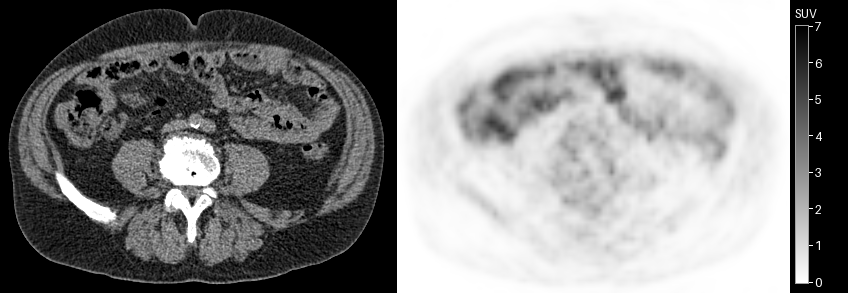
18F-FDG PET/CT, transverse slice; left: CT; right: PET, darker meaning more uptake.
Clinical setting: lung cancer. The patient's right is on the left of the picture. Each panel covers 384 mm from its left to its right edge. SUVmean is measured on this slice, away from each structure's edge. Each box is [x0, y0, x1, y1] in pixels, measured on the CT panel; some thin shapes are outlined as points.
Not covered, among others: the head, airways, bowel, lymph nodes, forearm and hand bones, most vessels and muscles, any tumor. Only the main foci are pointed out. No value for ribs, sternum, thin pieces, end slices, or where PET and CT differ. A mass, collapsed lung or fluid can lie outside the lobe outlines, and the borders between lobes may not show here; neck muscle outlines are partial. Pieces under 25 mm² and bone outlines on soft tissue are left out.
Lower abdomen, at the iliac crests.
Anatomy and uptake:
Left common iliac artery: [202, 120, 215, 132]
Right common iliac artery: [189, 115, 201, 126]
Inferior vena cava: [164, 119, 186, 130]
Left deep back muscles: [201, 208, 261, 261]; SUVmean about 0.8
Right deep back muscles: [127, 210, 185, 260]; SUVmean about 0.7
Left psoas: [226, 145, 266, 190]; SUVmean about 0.8
Right psoas: [113, 140, 154, 192]; SUVmean about 0.8
Right ilium: outline 58,170 82,196 114,213 114,221 102,223 93,220 67,198 56,179 55,171; SUVmean about 1.2
Vertebrae (parts of two levels): [160, 140, 218, 184] and [204, 188, 215, 196] and [166, 190, 180, 206] and outline 176,194 183,196 190,208 204,194 211,199 211,204 195,217 192,241 187,236 189,219 180,207 172,204; SUVmean about 1.7
Further areas of uptake in the abdomen or pelvis: [86, 114, 116, 139], [97, 74, 119, 99], [211, 87, 227, 101], [135, 99, 149, 110], [196, 66, 204, 79] and [213, 68, 218, 75]; highest among them: peak SUV 5.4 in this picture.